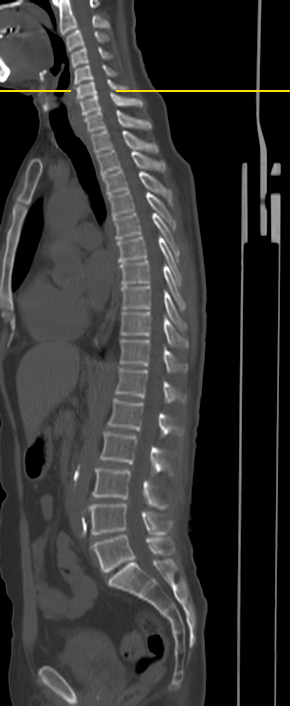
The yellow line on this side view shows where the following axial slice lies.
Level: C6.
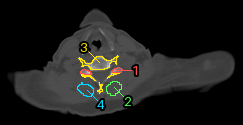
Transverse CT slice, bone window.
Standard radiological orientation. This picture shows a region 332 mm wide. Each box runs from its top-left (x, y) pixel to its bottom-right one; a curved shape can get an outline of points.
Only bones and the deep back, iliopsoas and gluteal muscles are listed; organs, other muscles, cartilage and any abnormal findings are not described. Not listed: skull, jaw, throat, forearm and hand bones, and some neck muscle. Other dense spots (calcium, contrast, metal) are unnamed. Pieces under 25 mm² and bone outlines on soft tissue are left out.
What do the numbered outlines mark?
1: C7
2: left paraspinal muscles (part)
3: C6
4: right paraspinal muscles (part)